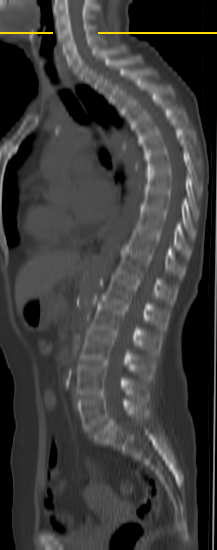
Sagittal CT along the spine; the yellow line, broken over the vertebra, marks the level of the next picture.
The line crosses the C4 vertebral body.
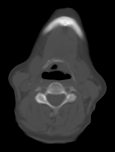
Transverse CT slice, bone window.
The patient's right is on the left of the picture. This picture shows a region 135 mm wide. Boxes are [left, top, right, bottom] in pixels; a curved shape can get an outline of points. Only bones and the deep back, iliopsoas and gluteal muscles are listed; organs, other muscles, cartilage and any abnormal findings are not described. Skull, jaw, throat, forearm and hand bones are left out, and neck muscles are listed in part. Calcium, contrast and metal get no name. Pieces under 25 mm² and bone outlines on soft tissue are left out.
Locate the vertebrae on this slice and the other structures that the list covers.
| Structure | Location |
|---|---|
| C4 | outline 53,82 58,82 63,87 72,87 74,90 70,93 75,96 73,100 63,103 55,114 52,114 53,109 48,104 38,98 45,98 49,104 56,107 63,102 66,95 47,93 44,96 45,89 36,90 38,87 47,87 |
| part of C5 | [36, 94, 44, 102] |